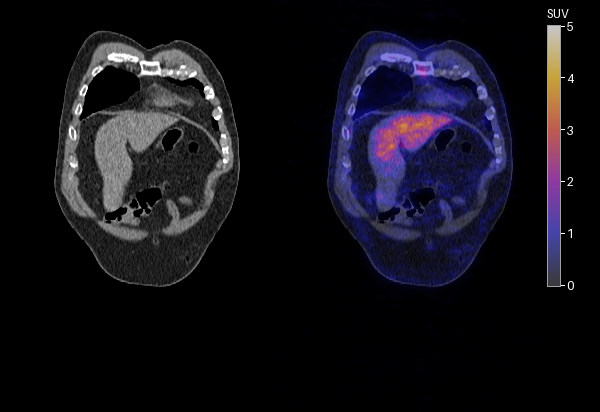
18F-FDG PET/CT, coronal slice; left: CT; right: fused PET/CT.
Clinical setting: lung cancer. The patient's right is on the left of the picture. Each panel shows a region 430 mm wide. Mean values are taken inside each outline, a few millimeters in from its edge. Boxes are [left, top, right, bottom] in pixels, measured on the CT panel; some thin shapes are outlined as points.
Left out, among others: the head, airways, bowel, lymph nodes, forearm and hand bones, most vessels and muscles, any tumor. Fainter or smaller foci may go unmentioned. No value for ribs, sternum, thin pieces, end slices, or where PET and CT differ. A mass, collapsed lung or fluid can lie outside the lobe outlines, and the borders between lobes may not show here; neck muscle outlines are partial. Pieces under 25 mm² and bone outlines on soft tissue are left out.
The plane lies in the front part of the trunk.
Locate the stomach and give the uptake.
At [160, 127, 183, 153]; SUVmean 0.2.
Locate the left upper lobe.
Outline 169,79 173,79 174,81 187,81 188,79 194,79 195,81 198,81 202,84 203,95 199,88 195,87 191,83 185,83 183,85 182,83 176,83 175,81 171,81 and [212, 120, 217, 128].
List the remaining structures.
Right ventricle: [153, 90, 184, 106]
Sternum: [140, 60, 160, 74]
Liver: [94, 112, 177, 211]; SUVmean 1.9
Left ribs: [205, 86, 212, 98] and [218, 107, 220, 111] and [215, 116, 219, 119]
Right ribs: [109, 52, 114, 61] and [93, 67, 100, 76] and [81, 84, 86, 95] and [76, 105, 81, 115] and [69, 127, 75, 139] and [70, 159, 75, 166]
Right middle lobe: [81, 75, 138, 117]; SUVmean 0.4
Right upper lobe: [96, 66, 133, 76]